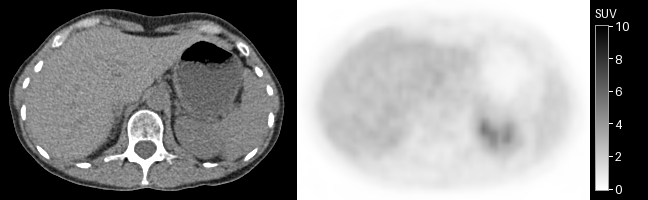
PET/CT with FDG, transverse slice; CT on the left, PET in inverted gray scale on the right.
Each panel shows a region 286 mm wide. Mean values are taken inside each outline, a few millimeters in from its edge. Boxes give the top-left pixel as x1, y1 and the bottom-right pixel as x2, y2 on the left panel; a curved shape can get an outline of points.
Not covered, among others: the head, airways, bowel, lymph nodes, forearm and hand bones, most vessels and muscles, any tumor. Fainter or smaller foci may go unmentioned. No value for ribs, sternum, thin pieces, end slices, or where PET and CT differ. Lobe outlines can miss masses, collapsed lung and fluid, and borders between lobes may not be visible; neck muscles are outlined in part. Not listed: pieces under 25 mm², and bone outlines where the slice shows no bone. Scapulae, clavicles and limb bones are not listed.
Abdominal level.
| Structure | Location | Uptake |
|---|---|---|
| left adrenal gland | x1=175 y1=101 x2=180 y2=114 | - |
| right adrenal gland | x1=114 y1=107 x2=122 y2=122 | - |
| left kidney | x1=181 y1=120 x2=216 y2=154 | SUVmean about 3.9 |
| liver | x1=28 y1=27 x2=202 y2=159 | SUVmean about 2.3 |
| spleen | x1=206 y1=71 x2=268 y2=159 | SUVmean about 1.7 |
| stomach | x1=174 y1=40 x2=241 y2=117 | SUVmean about 0.8; in or next to it: peak SUV 4.3 in this picture |
| aorta | x1=146 y1=87 x2=168 y2=110 | SUVmean about 2.0 |
| inferior vena cava | x1=114 y1=94 x2=134 y2=110 | - |
| left deep back muscles | x1=151 y1=160 x2=210 y2=187 | SUVmean about 0.9 |
| right deep back muscles | x1=89 y1=164 x2=140 y2=185 | SUVmean about 0.8 |
| left psoas | x1=168 y1=129 x2=173 y2=143 | - |
| right psoas | x1=120 y1=135 x2=124 y2=143 | - |
| vertebra | outline 138,111 157,114 163,125 161,145 174,156 153,161 146,168 146,184 142,184 144,172 138,162 129,161 126,156 106,161 109,157 120,156 129,147 127,123 | SUVmean about 1.5 |
| right ribs | x1=52 y1=37 x2=60 y2=45 and x1=35 y1=61 x2=42 y2=70 and x1=23 y1=78 x2=28 y2=86 and x1=21 y1=104 x2=25 y2=119 and x1=37 y1=146 x2=48 y2=157 and x1=77 y1=163 x2=88 y2=167 | - |
| left ribs | x1=237 y1=43 x2=248 y2=54 and x1=255 y1=67 x2=261 y2=76 and x1=268 y1=86 x2=271 y2=94 and x1=269 y1=112 x2=273 y2=125 and x1=246 y1=149 x2=256 y2=159 and x1=205 y1=163 x2=216 y2=167 | - |
Increased uptake in or close to the left kidney lies at x1=183 y1=121 x2=200 y2=143 and x1=206 y1=129 x2=213 y2=141; brightest of these: peak SUV 5.4 in this picture.